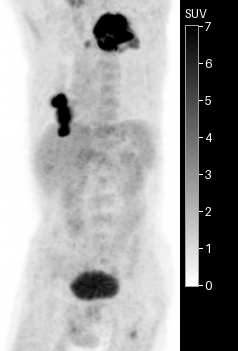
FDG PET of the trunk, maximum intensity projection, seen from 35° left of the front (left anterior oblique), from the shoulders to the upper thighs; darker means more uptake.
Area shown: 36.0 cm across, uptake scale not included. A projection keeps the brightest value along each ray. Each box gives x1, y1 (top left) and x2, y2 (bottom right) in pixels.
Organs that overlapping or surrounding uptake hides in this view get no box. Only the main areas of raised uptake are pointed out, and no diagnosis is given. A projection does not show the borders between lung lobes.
Spleen, x1=124 y1=119 x2=160 y2=174, projected value about SUV 1.9. Liver x1=34 y1=119 x2=110 y2=195: projected value about SUV 2.4. Left kidney x1=114 y1=132 x2=150 y2=194: peak SUV 3.0 in this picture. Urinary bladder x1=67 y1=269 x2=121 y2=303: peak SUV 6.8 in this picture.
An area of increased uptake lies in the chest, near the midline, covering x1=48 y1=91 x2=77 y2=137; peak above SUV 7, the top of the scale. Increased uptake in the chest, left of the midline covers x1=91 y1=10 x2=139 y2=53 (peak above SUV 7, the top of the scale). A focus of increased uptake lies in the lower neck, near the midline, at x1=66 y1=0 x2=85 y2=8; peak SUV 4.2 in this picture.